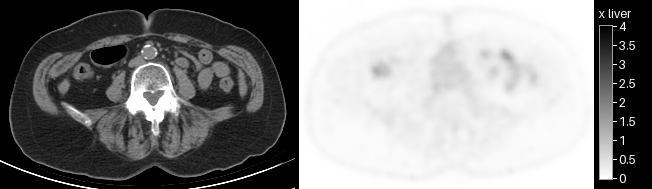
FDG PET/CT, transverse slice; left: CT; right: PET, darker meaning more uptake.
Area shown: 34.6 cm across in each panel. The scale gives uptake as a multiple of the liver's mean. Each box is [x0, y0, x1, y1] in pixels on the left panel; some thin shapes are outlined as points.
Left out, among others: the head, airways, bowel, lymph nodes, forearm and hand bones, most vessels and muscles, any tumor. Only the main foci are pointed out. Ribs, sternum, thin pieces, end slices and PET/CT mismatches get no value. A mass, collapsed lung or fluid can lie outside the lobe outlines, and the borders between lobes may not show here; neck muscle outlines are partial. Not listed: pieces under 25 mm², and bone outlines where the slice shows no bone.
Lower abdomen, at the iliac crests.
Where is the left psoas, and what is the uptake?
At [175, 68, 193, 98]; mean uptake 0.2 times the liver's.
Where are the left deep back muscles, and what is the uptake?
At [161, 112, 207, 154]; mean uptake 0.2 times the liver's.
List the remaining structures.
Right ilium: [69, 107, 84, 118]
Right psoas: [107, 74, 125, 101]; mean uptake 0.3 times the liver's
Right deep back muscles: [99, 114, 149, 156]; mean uptake 0.2 times the liver's
Aorta: [141, 44, 157, 58]
Vertebra: [126, 63, 186, 134]; mean uptake 0.6 times the liver's